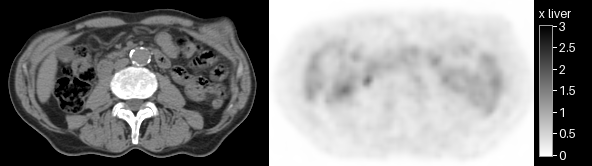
PET/CT with FDG, transverse slice; left: CT; right: PET, darker meaning more uptake.
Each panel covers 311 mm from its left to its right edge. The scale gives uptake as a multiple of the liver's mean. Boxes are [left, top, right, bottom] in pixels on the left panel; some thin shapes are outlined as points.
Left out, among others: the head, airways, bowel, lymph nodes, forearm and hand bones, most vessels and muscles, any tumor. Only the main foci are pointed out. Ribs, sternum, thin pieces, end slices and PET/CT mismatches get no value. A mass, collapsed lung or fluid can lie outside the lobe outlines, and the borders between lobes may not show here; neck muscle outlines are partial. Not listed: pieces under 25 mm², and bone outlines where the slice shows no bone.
Abdominal level.
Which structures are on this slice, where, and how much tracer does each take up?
Gallbladder at [57, 46, 73, 61]. Liver, [36, 54, 56, 102], mean uptake on this slice 0.9 times the whole liver's mean. Aorta [130, 48, 151, 64]: mean uptake 0.8 times the liver's. The inferior vena cava is at [115, 58, 128, 67]. The left deep back muscles are at [142, 114, 189, 149], mean uptake 0.4 times the liver's. The right deep back muscles are at [81, 117, 128, 149], mean uptake 0.3 times the liver's. Left psoas, [159, 77, 182, 106], mean uptake 0.4 times the liver's. The right psoas is at [86, 78, 108, 108], mean uptake 0.4 times the liver's. The vertebrae (parts of two levels) are at [111, 68, 156, 99] and [112, 103, 123, 115] and [147, 103, 157, 114] and outline 145,109 149,109 152,115 140,122 137,142 134,143 131,136 132,128 125,119 118,116 118,112 126,110 135,117 139,111.